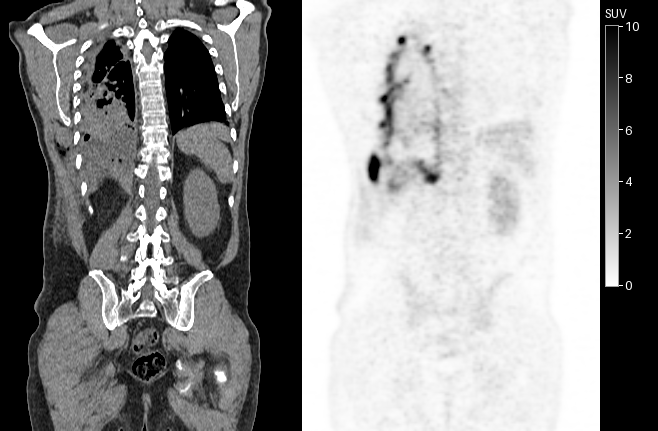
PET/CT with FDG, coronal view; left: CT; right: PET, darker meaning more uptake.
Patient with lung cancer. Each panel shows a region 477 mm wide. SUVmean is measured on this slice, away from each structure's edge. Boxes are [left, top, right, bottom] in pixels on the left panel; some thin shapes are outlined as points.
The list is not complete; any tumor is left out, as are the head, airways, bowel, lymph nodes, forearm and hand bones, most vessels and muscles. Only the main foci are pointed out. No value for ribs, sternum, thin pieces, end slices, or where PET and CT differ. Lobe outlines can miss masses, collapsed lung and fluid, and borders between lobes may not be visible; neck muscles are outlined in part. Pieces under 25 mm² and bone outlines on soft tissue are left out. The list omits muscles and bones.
The plane lies in the back part of the trunk.
| Structure | Location | Uptake |
|---|---|---|
| left kidney | [183, 169, 219, 237] | SUVmean 2.2 |
| liver | [190, 122, 229, 141] | SUVmean 1.8 |
| left lower lobe | [164, 28, 226, 132] | SUVmean 0.6 |
| right lower lobe | [100, 75, 134, 121] and [95, 90, 111, 108] and [82, 82, 88, 93] and [85, 133, 89, 138] and [92, 84, 96, 89] and [125, 124, 133, 130] | SUVmean 1.4 |
| right upper lobe | [91, 39, 130, 83] | SUVmean 1.4 |
| spleen | [176, 129, 233, 183] | SUVmean 1.6 |
Increased uptake in the chest, right of the midline, next to the right upper lobe and the right lower lobe covers [76, 36, 107, 147] (peak above SUV 10, the top of the scale). Focal uptake in the chest, right of the midline, next to the right upper lobe and a right rib, at [118, 45, 131, 63]: peak SUV 9.1 in this picture. A focus of increased uptake lies in the chest, right of the midline, next to the right lower lobe, at [127, 118, 136, 138]; peak SUV 5.3 in this picture.
There is also increased uptake at [84, 159, 89, 164] (peak SUV 5.0 in this picture), outside the named organs. Uptake is also increased at [65, 154, 81, 183], [111, 159, 137, 183], [86, 180, 97, 190] and [133, 163, 136, 168] (highest among them: peak above SUV 10, the top of the scale).